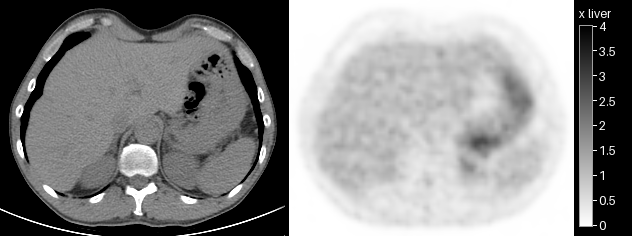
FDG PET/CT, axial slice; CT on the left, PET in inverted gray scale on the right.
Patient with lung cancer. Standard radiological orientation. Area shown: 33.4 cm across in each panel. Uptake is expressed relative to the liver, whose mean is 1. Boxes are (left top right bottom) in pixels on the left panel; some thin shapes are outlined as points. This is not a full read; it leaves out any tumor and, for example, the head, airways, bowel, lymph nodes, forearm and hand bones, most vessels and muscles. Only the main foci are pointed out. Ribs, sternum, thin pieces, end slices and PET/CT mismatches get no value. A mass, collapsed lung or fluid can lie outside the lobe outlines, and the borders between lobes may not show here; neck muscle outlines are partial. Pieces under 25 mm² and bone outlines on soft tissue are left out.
Lower chest and upper abdomen.
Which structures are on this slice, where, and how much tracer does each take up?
[{"structure": "right adrenal gland", "location": "(111 134 119 150)"}, {"structure": "left kidney", "location": "(166 156 194 188)", "uptake": "mean uptake 1.4 times the liver's"}, {"structure": "right kidney", "location": "(83 166 99 187)"}, {"structure": "liver", "location": "(26 36 216 191)", "uptake": "here 1.0 times the whole liver's mean"}, {"structure": "left lower lobe", "location": "outline 235,59 249,71 256,88 263,124 261,143 252,97 241,79"}, {"structure": "right lower lobe", "location": "outline 76,38 82,40 63,51 44,78 41,94 29,107 22,141 21,116 39,74 66,39"}, {"structure": "right middle lobe", "location": "(67 33 88 38)"}, {"structure": "spleen", "location": "(194 137 253 193)", "uptake": "mean uptake 0.9 times the liver's"}, {"structure": "stomach", "location": "(170 48 244 157)", "uptake": "mean uptake 1.6 times the liver's outside the focus; in or next to it: peak uptake 2.8 times the liver's mean"}, {"structure": "aorta", "location": "(135 119 162 143)", "uptake": "mean uptake 0.8 times the liver's"}, {"structure": "inferior vena cava", "location": "(115 118 128 132)"}, {"structure": "left deep back muscles", "location": "(143 192 212 218)", "uptake": "mean uptake 0.4 times the liver's"}, {"structure": "right deep back muscles", "location": "(71 193 133 216)", "uptake": "mean uptake 0.4 times the liver's"}, {"structure": "vertebrae (parts of two levels)", "location": "(122 145 156 162) and (149 183 156 191) and outline 130,188 138,192 145,188 152,190 152,192 147,193 141,200 139,206 140,215 135,213 137,208 135,198 127,193 127,190"}, {"structure": "right ribs", "location": "(28 79 35 91) and (16 105 22 117) and (17 140 23 157) and (43 185 56 197) and (89 194 104 202)"}, {"structure": "left ribs", "location": "(258 88 263 101) and (263 115 269 125) and (259 146 265 162) and (229 185 241 196) and (180 196 196 203)"}]
A focus of increased uptake lies over the stomach, at (180 134 209 150); peak uptake 2.8 times the liver's mean.